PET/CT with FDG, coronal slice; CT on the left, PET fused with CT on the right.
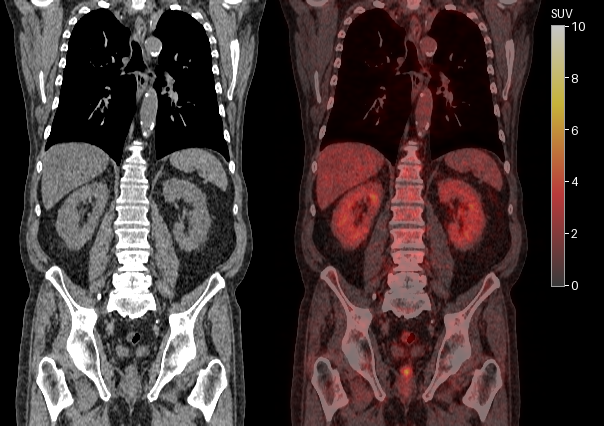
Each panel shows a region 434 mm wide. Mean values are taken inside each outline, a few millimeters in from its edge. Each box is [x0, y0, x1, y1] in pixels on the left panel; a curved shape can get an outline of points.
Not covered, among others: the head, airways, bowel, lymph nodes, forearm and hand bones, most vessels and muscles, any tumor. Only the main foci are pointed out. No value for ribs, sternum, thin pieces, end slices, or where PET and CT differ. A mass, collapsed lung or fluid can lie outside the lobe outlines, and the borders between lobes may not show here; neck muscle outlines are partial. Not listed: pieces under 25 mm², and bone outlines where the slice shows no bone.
The plane lies in the back part of the trunk.
Left kidney [163, 178, 210, 250]: mean SUV 2.8, above the liver. Right kidney [56, 182, 108, 249]: mean SUV 2.9, above the liver. The liver is at [41, 143, 108, 209], mean SUV 2.2. Lower lobe of the left lung [156, 81, 228, 159] and [156, 69, 163, 93]: mean SUV 0.4, well below the liver. Lower lobe of the right lung, [46, 77, 134, 162], mean SUV 0.4, well below the liver. Upper lobe of the left lung [154, 11, 214, 97]: mean SUV 0.4, well below the liver. Upper lobe of the right lung [60, 9, 128, 89]: mean SUV 0.4, well below the liver. The spleen is at [170, 148, 227, 190], mean SUV 1.7, below the liver. Aorta [139, 88, 157, 138] and [145, 38, 161, 53]: mean SUV 1.7, below the liver. Pulmonary artery at [165, 75, 174, 87]. Left gluteus medius [207, 289, 230, 354]: mean SUV 0.8. Right gluteus medius [31, 281, 54, 359]: mean SUV 0.8. The left gluteus minimus is at [194, 308, 208, 354], mean SUV 0.8. The right gluteus minimus is at [46, 295, 71, 356], mean SUV 0.8. Left psoas muscle, [150, 203, 176, 288], mean SUV 0.9. Left iliacus muscle, [174, 281, 205, 311], mean SUV 0.6. Right psoas muscle [89, 206, 113, 282]: mean SUV 0.9. Right iliopsoas muscle [64, 276, 92, 307]: mean SUV 0.6. Left iliac bone, acetabulum and ischium outline 215,272 218,272 222,278 223,286 206,300 194,319 192,327 192,339 195,345 194,356 185,362 183,369 178,374 174,374 158,390 155,399 149,401 147,394 149,388 156,382 164,349 170,337 170,321 168,317 172,313 188,310 203,294 208,281: mean SUV 1.1. Right iliac bone, acetabulum and ischium outline 54,265 58,266 64,286 70,296 80,306 89,308 94,312 92,337 94,338 98,355 100,376 109,392 106,401 100,397 99,390 93,379 76,367 67,350 67,340 72,327 71,313 62,295 51,281 46,279 46,272: mean SUV 1.1. Sacrum [107, 291, 155, 318]: mean SUV 0.9. Left femur [187, 358, 225, 421]: mean SUV 0.9. The right femur is at [36, 357, 72, 421], mean SUV 1.0. Left humerus: [222, 0, 241, 5]. The right humerus is at [31, 0, 52, 7], mean SUV 0.8. Left scapula, [227, 39, 238, 98] and [223, 4, 229, 7], mean SUV 0.9. Right scapula at [39, 71, 45, 100]. Vertebrae (parts of 8 levels) [132, 0, 144, 8] and [128, 146, 142, 162] and [123, 165, 145, 181] and [117, 184, 147, 202] and [114, 206, 148, 224] and [115, 229, 148, 247] and [116, 251, 148, 269] and [112, 272, 150, 292]: mean SUV 2.3. The right ribs are at [98, 2, 108, 7] and [78, 8, 89, 12] and [69, 19, 75, 23] and [62, 30, 69, 37] and [60, 45, 66, 50] and [59, 58, 65, 67] and [55, 75, 61, 85] and [52, 98, 58, 110] and [43, 126, 50, 138] and [37, 161, 41, 172] and [35, 205, 39, 215]. The left ribs are at [170, 6, 180, 8] and [192, 13, 202, 18] and [203, 23, 211, 31] and [209, 38, 214, 42] and [211, 51, 218, 57] and [212, 66, 218, 74] and [215, 83, 220, 93] and [219, 105, 224, 115] and [224, 129, 228, 142] and [229, 161, 233, 172] and [233, 205, 236, 213].
On PET there is increased uptake at [194, 205, 197, 209], in or next to the left kidney (SUV up to 4.5 here). On PET there is increased uptake at [65, 216, 70, 224] and [96, 193, 100, 202], in or next to the right kidney (brightest of these: SUV up to 4.9 here).
Further areas of uptake in the abdomen or pelvis: [128, 370, 134, 374]; SUV up to 5.8 here.